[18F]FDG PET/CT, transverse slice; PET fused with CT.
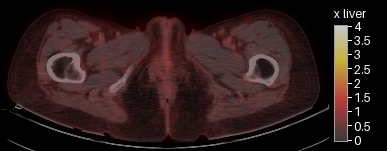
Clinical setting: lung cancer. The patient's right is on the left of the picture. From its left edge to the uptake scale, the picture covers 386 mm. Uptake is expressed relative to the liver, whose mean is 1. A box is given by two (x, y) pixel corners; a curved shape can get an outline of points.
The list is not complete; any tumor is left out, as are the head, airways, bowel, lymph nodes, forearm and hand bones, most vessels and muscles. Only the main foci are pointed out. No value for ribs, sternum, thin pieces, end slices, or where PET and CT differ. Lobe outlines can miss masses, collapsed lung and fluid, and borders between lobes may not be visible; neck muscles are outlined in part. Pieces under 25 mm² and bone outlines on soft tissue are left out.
Pelvis.
| Structure | Location | Uptake |
|---|---|---|
| left gluteus maximus | (208, 91)-(281, 120) | mean uptake 0.3 times the liver's |
| right gluteus maximus | (48, 89)-(125, 120) | mean uptake 0.4 times the liver's |
| right inferior pubic (ischiopubic) ramus and ischium | (109, 67)-(131, 93) | - |
| left femur | (243, 54)-(278, 85) | mean uptake 0.2 times the liver's |
| right femur | (46, 52)-(84, 82) | mean uptake 0.2 times the liver's |